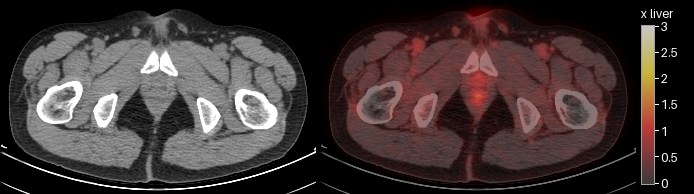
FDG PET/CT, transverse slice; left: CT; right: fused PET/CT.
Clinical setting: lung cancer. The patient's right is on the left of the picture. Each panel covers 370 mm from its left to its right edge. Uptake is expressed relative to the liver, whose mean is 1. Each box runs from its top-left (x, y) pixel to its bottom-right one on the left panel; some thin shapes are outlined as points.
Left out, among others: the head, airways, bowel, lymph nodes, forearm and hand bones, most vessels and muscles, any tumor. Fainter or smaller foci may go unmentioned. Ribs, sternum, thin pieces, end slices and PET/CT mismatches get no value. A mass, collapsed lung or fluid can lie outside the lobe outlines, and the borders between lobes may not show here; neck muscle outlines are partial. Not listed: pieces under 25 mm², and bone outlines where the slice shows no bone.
Pelvis.
Structures:
Left gluteus maximus: (165, 132) to (279, 167); about 0.2 x liver
Right gluteus maximus: (31, 123) to (138, 165); about 0.2 x liver
Left iliopsoas muscle: (231, 58) to (250, 84); about 0.2 x liver
Right iliopsoas muscle: (63, 50) to (87, 73); about 0.3 x liver
Left ischium: (197, 98) to (219, 132); about 0.3 x liver
Left body of the pubic bone: (160, 50) to (177, 76)
Right ischium: (93, 93) to (116, 127); about 0.5 x liver
Right body of the pubic bone: (141, 51) to (158, 73)
Left femur: (235, 89) to (276, 129); about 0.1 x liver
Right femur: (37, 80) to (82, 123); about 0.2 x liver